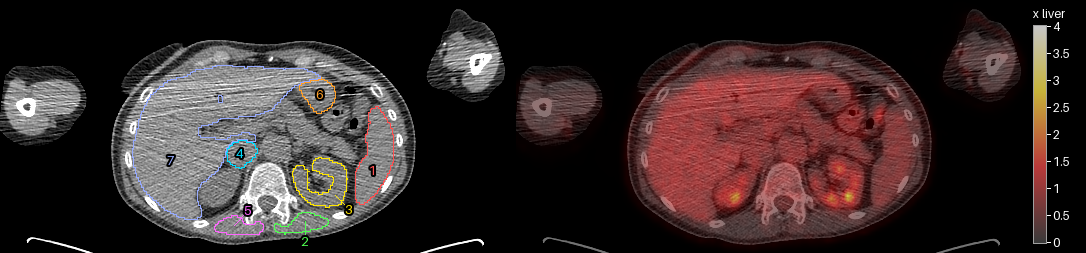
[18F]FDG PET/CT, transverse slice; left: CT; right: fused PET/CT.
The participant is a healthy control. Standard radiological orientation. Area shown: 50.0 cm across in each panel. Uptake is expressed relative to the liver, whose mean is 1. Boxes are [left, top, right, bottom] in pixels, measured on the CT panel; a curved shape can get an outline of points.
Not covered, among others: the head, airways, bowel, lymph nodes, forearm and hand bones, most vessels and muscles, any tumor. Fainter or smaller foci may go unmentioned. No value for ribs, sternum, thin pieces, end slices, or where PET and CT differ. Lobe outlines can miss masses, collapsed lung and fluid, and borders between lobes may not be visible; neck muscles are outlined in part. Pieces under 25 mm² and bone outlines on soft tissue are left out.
The slice passes through the abdomen.
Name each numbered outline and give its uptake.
1: spleen, mean uptake 0.8 times the liver's
2: left deep back muscles, mean uptake 0.2 times the liver's
3: left kidney, mean uptake 1.3 times the liver's
4: inferior vena cava, mean uptake 0.9 times the liver's
5: right deep back muscles, mean uptake 0.2 times the liver's
6: stomach, mean uptake 0.7 times the liver's
7: liver, here 1.0 times the whole liver's mean
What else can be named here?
Left adrenal gland: [295, 145, 303, 153]
Right kidney: [201, 169, 238, 207]; mean uptake 1.4 times the liver's
Pancreas: outline 287,100 297,106 321,134 343,139 354,152 354,157 345,161 331,145 298,139 287,117 273,111 278,103; mean uptake 0.8 times the liver's
Aorta: [262, 135, 291, 161]; mean uptake 0.9 times the liver's
Portal and splenic vein: [212, 126, 241, 138]
Left humerus: [469, 53, 490, 74]; mean uptake 0.2 times the liver's
Right humerus: [16, 98, 35, 116]; mean uptake 0.3 times the liver's
Vertebra: [246, 163, 288, 223]; mean uptake 0.8 times the liver's
Right ribs: [140, 89, 151, 102] and [131, 121, 136, 132] and [126, 152, 131, 166] and [240, 195, 246, 205] and [144, 196, 159, 211] and [194, 221, 208, 226]
Left ribs: [371, 84, 382, 97] and [389, 110, 396, 119] and [397, 135, 402, 145] and [381, 176, 391, 191] and [290, 197, 296, 206] and [334, 212, 348, 219]
Increased uptake in or close to the left kidney lies at [329, 192, 336, 200]; peak uptake 2.9 times the liver's mean. On PET there is increased uptake at [216, 193, 222, 200], in or next to the right kidney (peak uptake 2.4 times the liver's mean).